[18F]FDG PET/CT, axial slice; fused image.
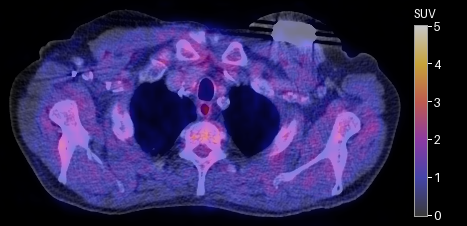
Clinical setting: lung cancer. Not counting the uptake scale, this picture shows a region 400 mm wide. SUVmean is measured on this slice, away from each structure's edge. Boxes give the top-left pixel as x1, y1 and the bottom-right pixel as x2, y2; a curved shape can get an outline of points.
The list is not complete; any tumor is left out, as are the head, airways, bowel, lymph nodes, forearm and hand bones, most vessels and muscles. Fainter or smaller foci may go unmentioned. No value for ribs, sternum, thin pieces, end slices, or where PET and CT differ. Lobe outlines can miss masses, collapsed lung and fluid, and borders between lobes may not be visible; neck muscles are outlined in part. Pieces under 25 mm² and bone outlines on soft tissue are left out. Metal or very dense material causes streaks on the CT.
Lower neck and top of the chest.
Upper lobe of the left lung x1=225 y1=87 x2=276 y2=154: mean SUV 0.4. Upper lobe of the right lung x1=133 y1=83 x2=193 y2=152: mean SUV 0.5. Left paraspinal muscles x1=206 y1=164 x2=239 y2=192: mean SUV 1.1. The right paraspinal muscles are at x1=160 y1=161 x2=196 y2=189, mean SUV 1.0. Left clavicle x1=222 y1=42 x2=249 y2=66: mean SUV 1.5. The right clavicle is at x1=173 y1=39 x2=197 y2=59, mean SUV 1.8. The left scapula is at outline 342,111 351,112 358,118 359,129 345,143 341,190 332,193 335,175 327,160 315,162 286,180 287,176 319,155 337,115, mean SUV 1.6. The right scapula is at outline 59,99 76,104 79,120 91,136 87,145 103,166 92,156 89,159 84,150 77,149 70,158 64,183 59,180 62,165 58,145 62,130 50,117 50,111, mean SUV 1.7. The sternum is at x1=188 y1=32 x2=204 y2=42. Vertebra, outline 199,123 216,127 219,148 227,153 205,170 202,194 197,194 199,170 196,164 179,156 185,149 188,129, mean SUV 2.1. Right ribs: x1=139 y1=61 x2=164 y2=82 and x1=113 y1=110 x2=133 y2=140. Left ribs at x1=251 y1=79 x2=272 y2=97 and x1=271 y1=121 x2=295 y2=154.